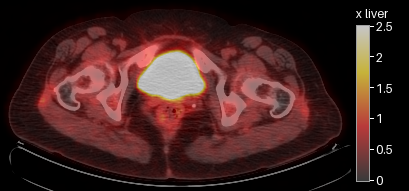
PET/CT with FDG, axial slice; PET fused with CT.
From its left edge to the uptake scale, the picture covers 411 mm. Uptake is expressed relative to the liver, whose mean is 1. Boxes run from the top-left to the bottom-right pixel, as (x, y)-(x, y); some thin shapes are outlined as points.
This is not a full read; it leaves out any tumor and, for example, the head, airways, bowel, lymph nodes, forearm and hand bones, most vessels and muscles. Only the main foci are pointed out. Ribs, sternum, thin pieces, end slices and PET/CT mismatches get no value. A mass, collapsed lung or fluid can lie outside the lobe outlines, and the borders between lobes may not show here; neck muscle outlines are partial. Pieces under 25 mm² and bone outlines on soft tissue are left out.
Pelvis.
[{"structure": "urinary bladder", "location": "(139, 52)-(201, 93)", "uptake": "peak above 2.5 times the liver's mean, the top of the scale"}, {"structure": "left femoral artery", "location": "(230, 49)-(235, 55)"}, {"structure": "right femoral artery", "location": "(113, 39)-(118, 44)"}, {"structure": "left femoral vein", "location": "(221, 49)-(229, 58)"}, {"structure": "right femoral vein", "location": "(119, 40)-(125, 47)"}, {"structure": "left gluteus maximus", "location": "(189, 109)-(305, 162)", "uptake": "mean uptake 0.4 times the liver's"}, {"structure": "right gluteus maximus", "location": "outline (46, 102) (82, 120) (139, 141) (148, 149) (147, 159) (137, 161) (120, 156) (61, 132) (44, 116) (42, 108)", "uptake": "mean uptake 0.5 times the liver's"}, {"structure": "left iliopsoas", "location": "(238, 53)-(266, 75)", "uptake": "mean uptake 0.5 times the liver's"}, {"structure": "right iliopsoas", "location": "(84, 42)-(111, 57)", "uptake": "mean uptake 0.6 times the liver's"}, {"structure": "left acetabulum, superior pubic ramus and ischium", "location": "outline (195, 50) (203, 53) (222, 72) (225, 94) (233, 93) (245, 104) (236, 121) (228, 126) (221, 122) (222, 111) (216, 90) (218, 75) (212, 70) (204, 72) (199, 69)", "uptake": "mean uptake 0.6 times the liver's"}, {"structure": "right acetabulum, superior pubic ramus and ischium", "location": "outline (153, 45) (157, 49) (146, 65) (140, 67) (133, 64) (128, 68) (127, 82) (119, 107) (120, 119) (115, 120) (107, 114) (97, 95) (120, 84) (121, 63)", "uptake": "mean uptake 0.7 times the liver's"}, {"structure": "left femur", "location": "(241, 75)-(294, 117)", "uptake": "mean uptake 0.3 times the liver's"}, {"structure": "right femur", "location": "(54, 61)-(113, 109)", "uptake": "mean uptake 0.5 times the liver's"}]